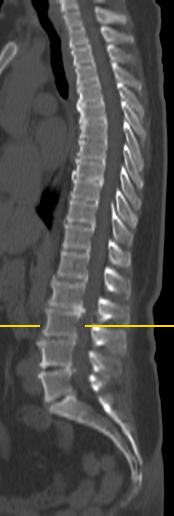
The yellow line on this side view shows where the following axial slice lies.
The line crosses the L3 vertebral body.
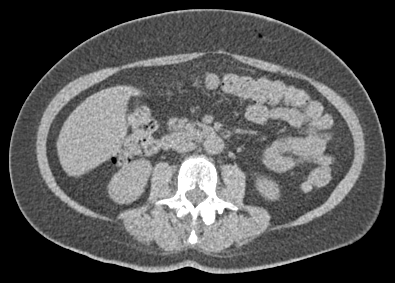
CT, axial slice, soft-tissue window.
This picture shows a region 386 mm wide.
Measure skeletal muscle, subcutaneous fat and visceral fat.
Skeletal muscle: 114 cm², mean density 27 HU
Subcutaneous fat: 262 cm²
Visceral fat: 175 cm², mean density -99 HU